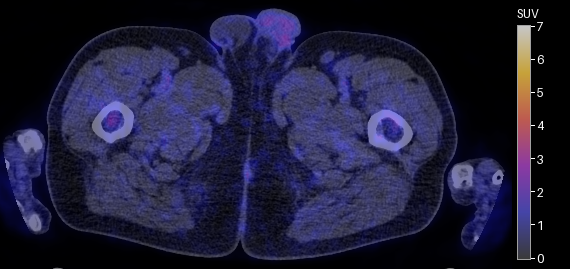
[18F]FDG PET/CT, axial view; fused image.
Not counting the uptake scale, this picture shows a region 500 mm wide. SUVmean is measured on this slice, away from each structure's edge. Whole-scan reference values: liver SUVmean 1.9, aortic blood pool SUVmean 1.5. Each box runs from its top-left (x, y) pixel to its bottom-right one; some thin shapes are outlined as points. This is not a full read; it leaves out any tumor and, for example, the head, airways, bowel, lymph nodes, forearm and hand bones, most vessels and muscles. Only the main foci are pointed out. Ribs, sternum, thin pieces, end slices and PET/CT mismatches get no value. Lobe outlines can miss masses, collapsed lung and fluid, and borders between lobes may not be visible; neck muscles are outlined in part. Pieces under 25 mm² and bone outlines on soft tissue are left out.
Level of the upper thighs, below the pelvic bones.
| Structure | Location | Uptake |
|---|---|---|
| left gluteus maximus | (295, 165) to (407, 237) | mean SUV 0.6 |
| right gluteus maximus | (91, 157) to (187, 227) | mean SUV 0.5 |
| left femur | (368, 109) to (412, 150) | mean SUV 1.2 |
| right femur | (92, 101) to (133, 142) | mean SUV 1.2 |